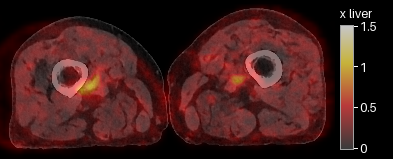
18F-FDG PET/CT, transverse slice; PET fused with CT.
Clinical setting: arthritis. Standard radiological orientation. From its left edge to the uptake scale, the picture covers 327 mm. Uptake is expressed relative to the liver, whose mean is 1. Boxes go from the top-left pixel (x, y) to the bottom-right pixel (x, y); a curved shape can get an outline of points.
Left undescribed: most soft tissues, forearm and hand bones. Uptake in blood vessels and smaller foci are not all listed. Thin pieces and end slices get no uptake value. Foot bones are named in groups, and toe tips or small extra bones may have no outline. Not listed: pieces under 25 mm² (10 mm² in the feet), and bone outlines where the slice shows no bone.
Thigh level.
Left femur (245, 49) to (282, 87): mean uptake 0.1 times the liver's. Right femur (51, 58) to (88, 96): mean uptake 0.3 times the liver's.
A focus of increased uptake lies in the right thigh, next to the right femur, at (78, 77) to (97, 93); peak uptake 1.1 times the liver's mean. A blood vessel, other physiologic uptake, inflammation or a lesion can look like this.